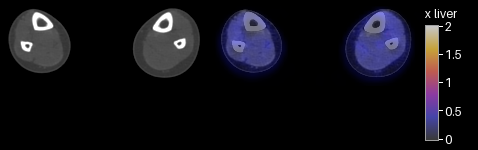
18F-FDG PET/CT, transverse slice (bone window); left: CT; right: fused PET/CT.
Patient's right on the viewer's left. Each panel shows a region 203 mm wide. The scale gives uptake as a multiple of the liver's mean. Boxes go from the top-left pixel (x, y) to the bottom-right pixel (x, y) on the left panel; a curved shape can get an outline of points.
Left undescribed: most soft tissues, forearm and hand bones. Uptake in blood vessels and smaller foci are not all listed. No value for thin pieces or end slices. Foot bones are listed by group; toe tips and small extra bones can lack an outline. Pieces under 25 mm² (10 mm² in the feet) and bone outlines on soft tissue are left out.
Lower legs.
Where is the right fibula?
At (20, 40) to (32, 52).
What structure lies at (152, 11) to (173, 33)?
Left tibia, mean uptake 0.1 times the liver's.
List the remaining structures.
Left fibula: (173, 37) to (186, 49)
Right tibia: (31, 11) to (53, 31); mean uptake 0.1 times the liver's